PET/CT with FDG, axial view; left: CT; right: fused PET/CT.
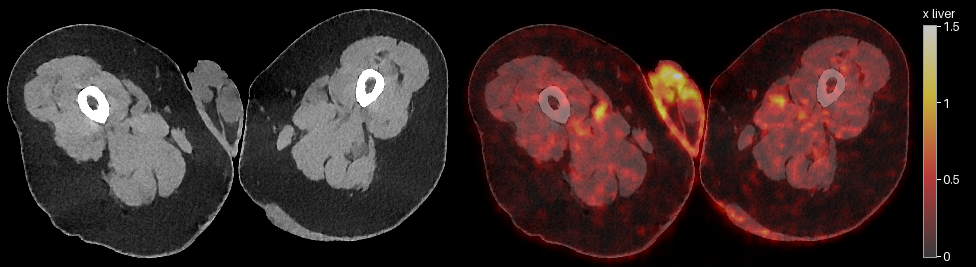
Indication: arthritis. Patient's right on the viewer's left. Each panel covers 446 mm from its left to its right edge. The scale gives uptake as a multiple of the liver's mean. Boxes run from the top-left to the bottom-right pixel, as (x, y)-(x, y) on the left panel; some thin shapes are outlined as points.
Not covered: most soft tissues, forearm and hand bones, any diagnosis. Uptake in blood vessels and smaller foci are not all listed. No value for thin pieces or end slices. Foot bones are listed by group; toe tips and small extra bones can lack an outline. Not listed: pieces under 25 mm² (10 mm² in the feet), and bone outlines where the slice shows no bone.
The slice passes through the thighs.
Outlined structures:
- Left femur: (356, 68)-(384, 105); mean uptake 0.3 times the liver's
- Right femur: (78, 83)-(109, 122); mean uptake 0.2 times the liver's
There is a focus of increased uptake between the thighs (peak above 1.5 times the liver's mean, the top of the scale), at (189, 66)-(239, 118).